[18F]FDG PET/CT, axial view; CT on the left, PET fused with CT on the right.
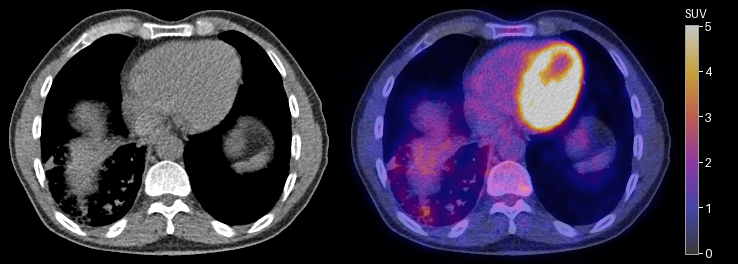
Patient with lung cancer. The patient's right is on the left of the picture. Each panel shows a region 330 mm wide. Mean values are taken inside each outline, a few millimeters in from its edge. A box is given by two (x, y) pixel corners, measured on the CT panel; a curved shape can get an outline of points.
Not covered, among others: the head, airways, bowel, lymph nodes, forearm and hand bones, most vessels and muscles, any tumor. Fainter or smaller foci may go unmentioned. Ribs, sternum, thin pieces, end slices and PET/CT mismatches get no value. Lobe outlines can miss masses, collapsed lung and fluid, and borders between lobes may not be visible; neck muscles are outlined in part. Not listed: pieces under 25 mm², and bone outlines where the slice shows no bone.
Lower chest and upper abdomen.
On this slice:
- Liver: (72, 145)-(97, 183) and (81, 108)-(96, 127)
- Left lower lobe: (185, 84)-(290, 224); SUVmean 0.6
- Right lower lobe: (55, 190)-(137, 226) and (92, 144)-(145, 191) and (46, 164)-(74, 187) and (112, 115)-(127, 135) and (47, 138)-(70, 154); SUVmean 1.5
- Right middle lobe: (41, 35)-(134, 160); SUVmean 0.4
- Left upper lobe: (218, 31)-(281, 95); SUVmean 0.3
- Spleen: (249, 153)-(264, 163)
- Stomach: (228, 136)-(244, 154)
- Myocardium: outline (212, 42) (225, 42) (236, 48) (242, 59) (241, 84) (228, 114) (219, 123) (210, 129) (189, 129) (175, 117) (171, 99) (189, 64); above SUV 5, the top of the scale
- Right atrium: (125, 78)-(165, 120); SUVmean 1.7
- Left ventricle: (183, 48)-(236, 118); SUVmean 4.4
- Right ventricle: (137, 41)-(211, 103); SUVmean 1.9
- Aorta: (155, 133)-(184, 160); SUVmean 1.5
- Inferior vena cava: (134, 118)-(156, 135)
- Left deep back muscles: (175, 216)-(214, 240); SUVmean 0.9
- Right deep back muscles: (123, 216)-(164, 241); SUVmean 0.8
- Sternum: (154, 26)-(179, 37)
- Vertebrae (parts of two levels): (146, 161)-(190, 195) and (148, 202)-(190, 218) and (166, 221)-(173, 232); SUVmean 1.9
- Right ribs: (71, 38)-(84, 54) and (41, 78)-(51, 97) and (34, 118)-(40, 138) and (35, 159)-(44, 186) and (57, 213)-(85, 235) and (108, 219)-(126, 235)
- Left ribs: (268, 51)-(285, 75) and (289, 96)-(298, 117) and (291, 136)-(299, 158) and (283, 175)-(294, 200) and (248, 215)-(271, 232) and (212, 221)-(233, 235)